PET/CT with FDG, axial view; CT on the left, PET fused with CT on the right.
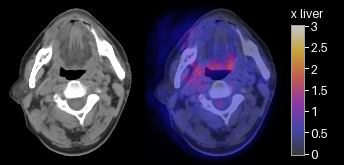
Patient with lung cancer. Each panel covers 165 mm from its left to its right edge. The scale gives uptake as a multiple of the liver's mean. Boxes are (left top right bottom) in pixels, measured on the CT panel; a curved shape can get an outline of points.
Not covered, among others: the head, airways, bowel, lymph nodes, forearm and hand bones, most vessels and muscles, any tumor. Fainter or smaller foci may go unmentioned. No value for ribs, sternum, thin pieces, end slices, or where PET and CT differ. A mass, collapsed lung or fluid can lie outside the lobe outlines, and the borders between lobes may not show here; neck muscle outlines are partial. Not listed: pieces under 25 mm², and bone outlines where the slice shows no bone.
Level of the upper cervical spine.
Anatomy and uptake:
- Cervical vertebra: (64 81 82 97) and outline 55,95 76,112 85,106 89,96 95,95 97,100 84,115 81,123 72,113 58,106 54,98
There is a focus of increased uptake at the level of the upper neck, left of the midline, in front of the spine (peak uptake 1.6 times the liver's mean), at (81 58 87 69). There is a focus of increased uptake at the level of the upper neck, near the midline, in front of the spine (peak uptake 1.5 times the liver's mean), at (66 64 72 67). There is a focus of increased uptake at the level of the upper neck, right of the midline, in front of the spine (peak uptake 1.5 times the liver's mean), at (51 68 55 73).